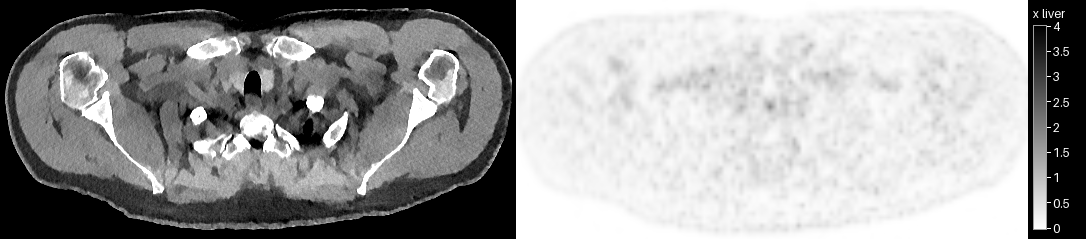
FDG PET/CT, axial view; left: CT; right: PET, darker meaning more uptake.
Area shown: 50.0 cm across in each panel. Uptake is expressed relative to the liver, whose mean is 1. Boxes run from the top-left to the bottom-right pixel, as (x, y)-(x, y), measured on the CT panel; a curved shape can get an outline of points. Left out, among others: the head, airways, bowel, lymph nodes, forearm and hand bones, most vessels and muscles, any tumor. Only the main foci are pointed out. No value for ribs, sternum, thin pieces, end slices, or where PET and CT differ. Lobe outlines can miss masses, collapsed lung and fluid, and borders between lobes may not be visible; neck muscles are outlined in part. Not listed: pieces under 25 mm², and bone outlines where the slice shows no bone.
Level of the thoracic inlet.
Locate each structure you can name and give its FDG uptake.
Upper lobe of the left lung: (299, 112)-(321, 139). Left lobe of the thyroid at (253, 65)-(274, 90). Right lobe of the thyroid (229, 63)-(252, 90): about 0.5 x liver. Left paraspinal muscles (263, 153)-(296, 185): about 0.3 x liver. Right paraspinal muscles (218, 153)-(253, 183): about 0.5 x liver. The left clavicle is at (267, 36)-(312, 59), about 0.5 x liver. Right clavicle, (189, 36)-(240, 58), about 0.4 x liver. The left humerus is at (421, 49)-(460, 102), about 0.3 x liver. The right humerus is at (60, 51)-(106, 108), about 0.3 x liver. Left scapula outline (414, 89) (420, 89) (436, 103) (435, 113) (412, 129) (403, 147) (370, 175) (366, 191) (359, 193) (367, 172) (402, 144): about 0.4 x liver. The right scapula is at outline (106, 91) (117, 144) (138, 165) (151, 172) (162, 191) (155, 193) (149, 178) (113, 144) (103, 126) (84, 116) (83, 109), about 0.4 x liver. The vertebrae (parts of two levels) are at (240, 112)-(271, 132) and (263, 130)-(290, 156) and (223, 132)-(250, 157), about 0.6 x liver. The right ribs are at (191, 107)-(206, 123) and (191, 132)-(233, 156). Left ribs: (307, 96)-(323, 110) and (322, 110)-(348, 145) and (274, 126)-(294, 146).